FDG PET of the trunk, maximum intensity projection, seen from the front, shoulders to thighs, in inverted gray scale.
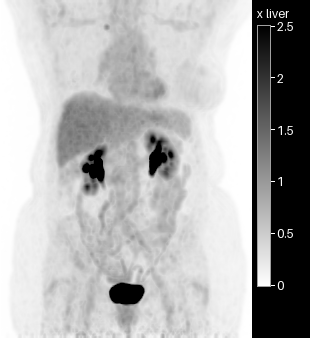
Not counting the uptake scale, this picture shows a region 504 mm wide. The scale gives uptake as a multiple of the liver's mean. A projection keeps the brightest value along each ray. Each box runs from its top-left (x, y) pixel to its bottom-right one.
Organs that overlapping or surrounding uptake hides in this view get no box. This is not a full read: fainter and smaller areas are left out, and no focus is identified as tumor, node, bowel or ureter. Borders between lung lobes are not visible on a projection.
Heart (104, 62) to (170, 108): peak uptake 1.1 times the liver's mean. The liver is at (54, 95) to (166, 170), projected value about 1.1 x the liver's mean. Left kidney (139, 124) to (178, 180): peak above 2.5 times the liver's mean, the top of the scale. The right kidney is at (67, 142) to (108, 195), peak above 2.5 times the liver's mean, the top of the scale. Urinary bladder, (108, 282) to (144, 305), peak above 2.5 times the liver's mean, the top of the scale.